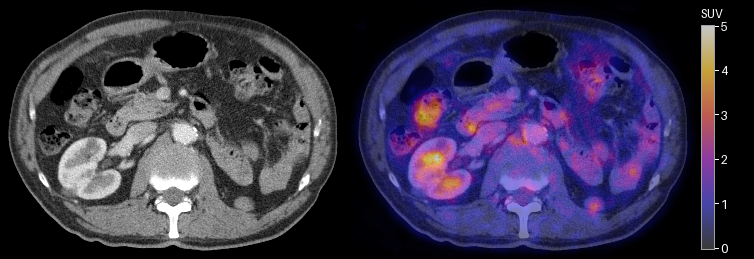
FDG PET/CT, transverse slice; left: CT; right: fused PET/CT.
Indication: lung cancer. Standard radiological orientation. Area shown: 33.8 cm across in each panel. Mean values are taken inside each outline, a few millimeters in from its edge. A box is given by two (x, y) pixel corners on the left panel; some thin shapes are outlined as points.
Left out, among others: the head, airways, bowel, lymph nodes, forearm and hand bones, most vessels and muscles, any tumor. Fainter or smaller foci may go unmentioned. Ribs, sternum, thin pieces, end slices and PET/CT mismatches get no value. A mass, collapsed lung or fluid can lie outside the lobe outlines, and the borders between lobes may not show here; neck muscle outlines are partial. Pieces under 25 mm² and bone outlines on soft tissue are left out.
The slice passes through the abdomen.
[{"structure": "right kidney", "location": "(58, 137)-(120, 199)", "uptake": "SUVmean 2.6"}, {"structure": "pancreas", "location": "(118, 92)-(168, 120)", "uptake": "SUVmean 1.9"}, {"structure": "stomach", "location": "(101, 34)-(210, 93)", "uptake": "SUVmean 0.2"}, {"structure": "aorta", "location": "(172, 123)-(196, 143)", "uptake": "SUVmean 2.0"}, {"structure": "inferior vena cava", "location": "(127, 121)-(154, 142)", "uptake": "SUVmean 1.8"}, {"structure": "left deep back muscles", "location": "(180, 208)-(253, 237)", "uptake": "SUVmean 0.8"}, {"structure": "right deep back muscles", "location": "(87, 206)-(166, 234)", "uptake": "SUVmean 0.8"}, {"structure": "left psoas", "location": "(200, 160)-(216, 197)", "uptake": "SUVmean 1.2"}, {"structure": "right psoas", "location": "(132, 167)-(145, 194)"}, {"structure": "vertebra", "location": "(155, 181)-(194, 190) and outline (160, 203) (168, 204) (172, 208) (181, 203) (190, 204) (190, 210) (177, 214) (176, 237) (169, 236) (171, 220) (165, 211) (158, 210) (157, 206)"}, {"structure": "right rib", "location": "(38, 172)-(48, 185)"}, {"structure": "left ribs", "location": "(315, 121)-(320, 134) and (300, 175)-(308, 188)"}]
On PET there is increased uptake at (75, 154)-(90, 162), in or next to the right kidney (peak above SUV 5, the top of the scale).
There is increased uptake outside the named organs at (70, 113)-(75, 119) (peak SUV 4.2 in this picture).